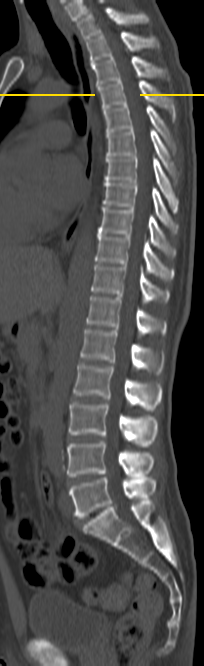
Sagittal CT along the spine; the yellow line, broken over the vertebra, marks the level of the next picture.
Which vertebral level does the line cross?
Level: T4.
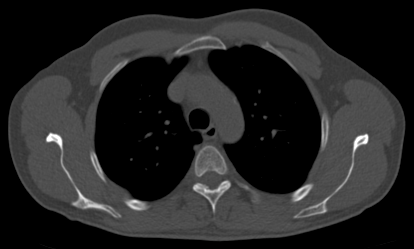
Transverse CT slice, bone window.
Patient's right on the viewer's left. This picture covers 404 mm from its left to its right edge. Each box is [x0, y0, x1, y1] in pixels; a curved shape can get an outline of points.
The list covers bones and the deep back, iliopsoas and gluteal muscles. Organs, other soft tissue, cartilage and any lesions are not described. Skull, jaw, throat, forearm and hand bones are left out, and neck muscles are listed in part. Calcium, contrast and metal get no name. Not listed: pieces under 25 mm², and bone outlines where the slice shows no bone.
Labeled structures:
T4 vertebra: [195, 146, 226, 176] and outline 226,183 229,183 229,186 215,201 214,211 210,201 192,188 195,184 203,184 209,189 215,189 219,184
Left 2nd rib: [262, 42, 298, 72]
Left 3rd rib: [321, 113, 328, 149]
Left 4th rib: [292, 184, 311, 200]
Right 2nd rib: [99, 60, 126, 91]
Right 3rd rib: [90, 152, 104, 182]
Right 4th rib: [125, 200, 149, 209]
Sternum: [175, 36, 225, 55]
Left scapula: outline 361,134 367,134 368,141 356,149 351,172 327,201 327,209 321,213 295,217 302,209 327,197 344,180 352,160 353,140
Right scapula: outline 49,133 56,133 62,138 63,164 78,189 88,198 111,206 120,216 100,208 81,208 72,204 77,193 61,165 58,145 46,141
Left deep back muscles: [218, 192, 249, 220]
Right deep back muscles: [173, 195, 208, 222]